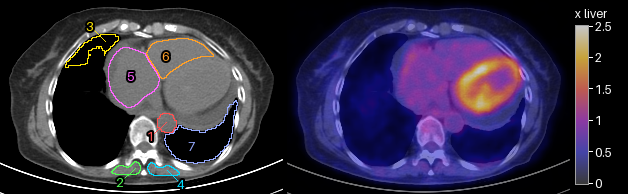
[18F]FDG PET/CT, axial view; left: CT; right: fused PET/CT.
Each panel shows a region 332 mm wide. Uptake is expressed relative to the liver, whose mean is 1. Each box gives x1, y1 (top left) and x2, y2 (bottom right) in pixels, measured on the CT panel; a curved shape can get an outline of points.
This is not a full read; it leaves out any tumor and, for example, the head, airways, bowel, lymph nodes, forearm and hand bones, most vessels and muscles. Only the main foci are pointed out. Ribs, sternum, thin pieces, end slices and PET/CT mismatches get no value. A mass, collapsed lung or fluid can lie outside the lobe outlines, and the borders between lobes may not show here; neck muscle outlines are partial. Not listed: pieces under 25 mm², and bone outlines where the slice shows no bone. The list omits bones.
The slice passes through the chest.
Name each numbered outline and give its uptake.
1: aorta, about 0.7 x liver
2: right paraspinal muscles
3: middle lobe of the right lung
4: left paraspinal muscles
5: right atrium, about 0.9 x liver
6: right ventricle, about 0.9 x liver
7: lower lobe of the left lung, about 0.3 x liver
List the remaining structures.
Lower lobe of the right lung: x1=52 y1=47 x2=132 y2=165; about 0.3 x liver
Heart muscle: outline 214,56 226,63 231,73 226,94 214,104 195,113 185,114 175,110 164,92 167,76 189,61; about 1.6 x liver
Left ventricle: x1=173 y1=64 x2=226 y2=105; about 1.4 x liver